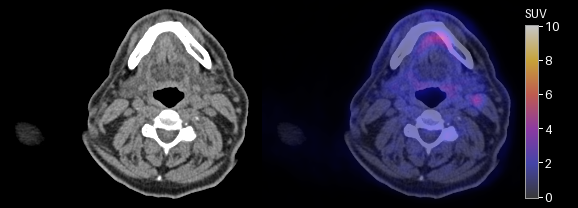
PET/CT with FDG, axial slice; left: CT; right: fused PET/CT.
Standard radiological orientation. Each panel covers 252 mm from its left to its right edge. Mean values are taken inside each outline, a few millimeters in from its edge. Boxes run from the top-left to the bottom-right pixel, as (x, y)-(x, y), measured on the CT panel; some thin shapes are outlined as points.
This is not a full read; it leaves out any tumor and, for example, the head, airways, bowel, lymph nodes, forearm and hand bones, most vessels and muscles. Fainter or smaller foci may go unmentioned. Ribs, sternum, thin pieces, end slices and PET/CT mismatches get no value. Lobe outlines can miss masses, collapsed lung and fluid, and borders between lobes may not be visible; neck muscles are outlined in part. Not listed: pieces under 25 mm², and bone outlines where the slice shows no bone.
Level of the middle cervical spine.
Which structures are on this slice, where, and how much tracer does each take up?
| Structure | Location |
|---|---|
| cervical vertebrae (parts of two levels) | (160, 110)-(179, 119) and (155, 117)-(180, 129) and outline (146, 123) (154, 128) (157, 138) (163, 143) (171, 143) (180, 131) (187, 127) (191, 127) (194, 138) (181, 138) (169, 147) (166, 153) (156, 139) (143, 135) (143, 127) |
A focus of increased uptake lies at the level of the middle of the neck, over 4 cm in front of the spine, near the midline, at (159, 31)-(189, 49); peak SUV 4.7 in this picture. There is a focus of increased uptake at the level of the middle of the neck, far left of the midline (peak SUV 3.9 in this picture), at (209, 95)-(219, 104). Focal uptake at the level of the middle of the neck, left of the midline, in front of the spine, at (181, 86)-(190, 90): peak SUV 2.9 in this picture.